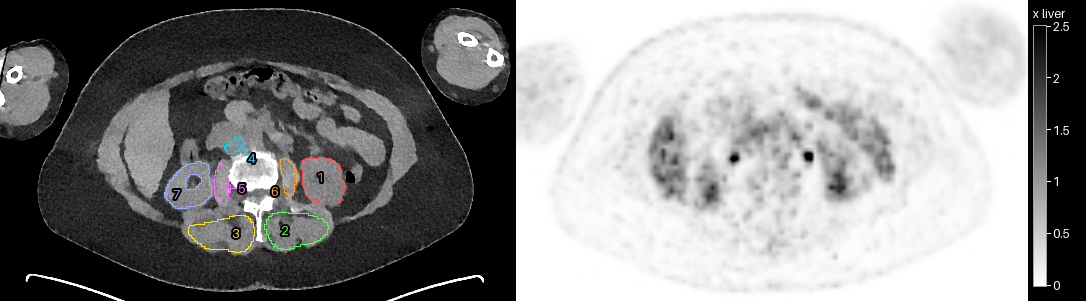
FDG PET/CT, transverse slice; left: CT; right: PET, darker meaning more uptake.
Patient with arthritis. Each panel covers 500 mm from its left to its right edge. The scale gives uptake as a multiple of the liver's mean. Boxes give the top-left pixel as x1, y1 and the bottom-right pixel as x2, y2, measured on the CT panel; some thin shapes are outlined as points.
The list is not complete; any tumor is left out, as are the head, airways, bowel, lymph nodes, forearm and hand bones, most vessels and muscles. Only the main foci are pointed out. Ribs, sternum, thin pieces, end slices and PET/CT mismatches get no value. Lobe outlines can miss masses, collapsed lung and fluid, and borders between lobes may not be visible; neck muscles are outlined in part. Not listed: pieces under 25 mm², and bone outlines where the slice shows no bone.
The slice passes through the abdomen.
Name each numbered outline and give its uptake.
1: left kidney
2: left paraspinal muscles, about 0.2 x liver
3: right paraspinal muscles, about 0.2 x liver
4: IVC
5: right psoas muscle, about 0.2 x liver
6: left psoas muscle, about 0.2 x liver
7: right kidney
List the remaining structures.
Liver: x1=124 y1=91 x2=172 y2=196; here 1.0 times the whole liver's mean
Aorta: x1=250 y1=135 x2=261 y2=145
Vertebra: x1=229 y1=154 x2=278 y2=191 and outline 265,200 271,201 271,209 265,209 261,213 260,234 263,242 259,243 255,240 258,234 255,217 251,212 245,211 244,206 245,201 260,204; about 0.5 x liver
Increased uptake in or close to the left kidney lies at x1=288 y1=152 x2=296 y2=160 and x1=321 y1=186 x2=327 y2=191; highest among them: peak above the display maximum of 2.5 x liver.
Further areas of uptake in the abdomen or pelvis: x1=214 y1=155 x2=221 y2=161; peak above the display maximum of 2.5 x liver.